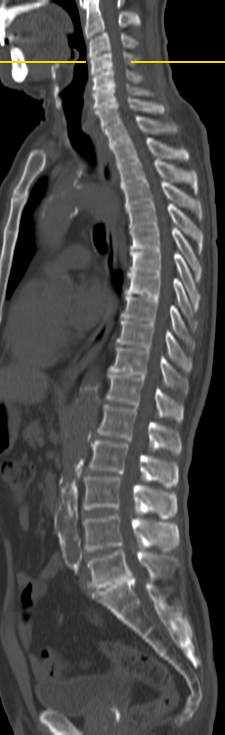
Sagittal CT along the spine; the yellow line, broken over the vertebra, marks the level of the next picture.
The slice is at C4.
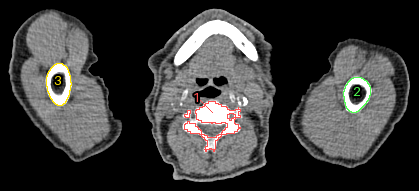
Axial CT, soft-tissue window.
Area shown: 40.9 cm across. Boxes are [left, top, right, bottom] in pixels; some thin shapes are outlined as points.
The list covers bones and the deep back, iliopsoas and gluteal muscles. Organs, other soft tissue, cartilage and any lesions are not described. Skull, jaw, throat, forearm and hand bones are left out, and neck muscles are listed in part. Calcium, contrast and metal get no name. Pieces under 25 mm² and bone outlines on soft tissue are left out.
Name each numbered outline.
1: C4 vertebra
2: left humerus
3: right humerus